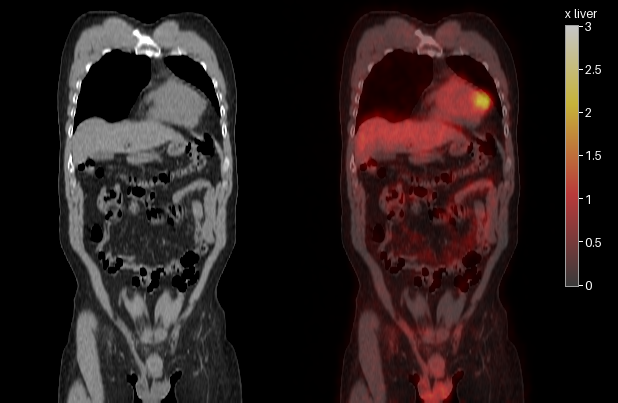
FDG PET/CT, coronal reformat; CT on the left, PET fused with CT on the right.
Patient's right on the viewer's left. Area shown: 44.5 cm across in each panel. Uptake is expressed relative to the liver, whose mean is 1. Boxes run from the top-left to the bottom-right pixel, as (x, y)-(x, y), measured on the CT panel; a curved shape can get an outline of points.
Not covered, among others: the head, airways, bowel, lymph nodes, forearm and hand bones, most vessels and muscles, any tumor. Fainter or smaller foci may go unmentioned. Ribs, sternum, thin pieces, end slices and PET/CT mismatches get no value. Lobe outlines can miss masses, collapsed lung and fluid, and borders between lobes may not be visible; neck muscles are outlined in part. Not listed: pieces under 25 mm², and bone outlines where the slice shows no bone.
The plane lies in the front part of the trunk.
On this slice:
Gallbladder: (92, 153)-(111, 158)
Liver: (72, 116)-(182, 165); mean uptake on this slice 0.9 times the whole liver's mean
Right middle lobe: (75, 78)-(143, 124); mean uptake 0.2 times the liver's
Left upper lobe: outline (167, 56) (188, 56) (194, 62) (199, 62) (207, 77) (212, 81) (214, 93) (218, 100) (218, 108) (216, 108) (211, 97) (202, 90) (201, 86) (197, 86) (193, 80) (181, 77) (180, 74) (176, 74) (173, 68) (169, 68) (165, 61); mean uptake 0.2 times the liver's
Right upper lobe: (87, 50)-(149, 83); mean uptake 0.2 times the liver's
Stomach: (127, 150)-(158, 165) and (167, 137)-(187, 155); mean uptake 0.5 times the liver's
Myocardium: (191, 97)-(204, 115); peak uptake 2.2 times the liver's mean
Right ventricle: (147, 78)-(197, 124); mean uptake 0.8 times the liver's
Right iliopsoas: (87, 322)-(95, 330)
Sternum: (133, 31)-(160, 55)
Right ribs: (103, 50)-(110, 52) and (87, 62)-(90, 71) and (77, 81)-(80, 86) and (73, 94)-(76, 102) and (71, 109)-(75, 118) and (68, 125)-(72, 136) and (68, 153)-(72, 165)
Left ribs: (201, 62)-(206, 68) and (213, 81)-(216, 86) and (217, 94)-(221, 99) and (221, 106)-(223, 115) and (222, 125)-(226, 136)